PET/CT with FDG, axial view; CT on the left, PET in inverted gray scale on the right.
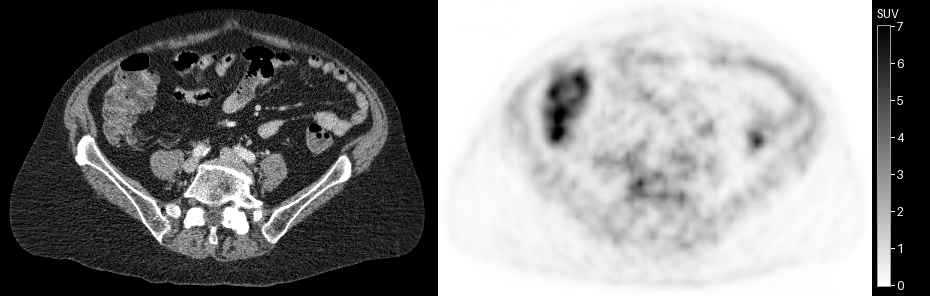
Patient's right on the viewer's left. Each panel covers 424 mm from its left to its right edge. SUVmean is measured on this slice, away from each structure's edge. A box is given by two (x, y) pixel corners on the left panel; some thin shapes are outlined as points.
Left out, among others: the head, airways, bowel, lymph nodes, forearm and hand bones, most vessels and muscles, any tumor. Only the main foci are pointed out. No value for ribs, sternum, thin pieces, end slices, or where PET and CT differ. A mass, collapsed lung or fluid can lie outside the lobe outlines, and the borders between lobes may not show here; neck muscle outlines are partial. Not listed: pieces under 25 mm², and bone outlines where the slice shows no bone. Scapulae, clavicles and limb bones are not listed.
Pelvis.
[{"structure": "left iliac artery", "location": "(234, 145)-(254, 162)"}, {"structure": "right iliac artery", "location": "(194, 143)-(208, 156)"}, {"structure": "left iliac vein", "location": "(220, 148)-(239, 161)"}, {"structure": "right iliac vein", "location": "(183, 157)-(197, 172)"}, {"structure": "left paraspinal muscles", "location": "(221, 234)-(263, 259)", "uptake": "mean SUV 1.5"}, {"structure": "right paraspinal muscles", "location": "(169, 223)-(208, 256)", "uptake": "mean SUV 1.4"}, {"structure": "left gluteus medius", "location": "outline (334, 186) (339, 186) (340, 192) (328, 204) (302, 221) (297, 221) (298, 216) (314, 200)"}, {"structure": "right gluteus medius", "location": "outline (87, 166) (102, 174) (126, 197) (136, 210) (136, 218) (101, 195) (84, 179) (81, 170)", "uptake": "mean SUV 1.1"}, {"structure": "left psoas muscle", "location": "(260, 154)-(285, 189)", "uptake": "mean SUV 1.6"}, {"structure": "right psoas muscle", "location": "(152, 151)-(183, 179)", "uptake": "mean SUV 2.1"}, {"structure": "left pelvic bone", "location": "outline (340, 156) (347, 156) (350, 176) (312, 199) (276, 241) (267, 241) (263, 227) (275, 210) (311, 190)", "uptake": "mean SUV 1.4"}, {"structure": "right pelvic bone", "location": "outline (87, 134) (93, 137) (103, 159) (135, 190) (154, 200) (168, 220) (170, 227) (160, 241) (144, 224) (134, 203) (108, 176) (93, 165) (78, 164) (75, 159) (78, 143)", "uptake": "mean SUV 1.3"}, {"structure": "sacrum", "location": "(166, 205)-(180, 216) and (254, 211)-(262, 221)"}, {"structure": "vertebra", "location": "(184, 165)-(260, 207) and (223, 210)-(243, 233) and (191, 214)-(203, 224) and (209, 227)-(217, 242)", "uptake": "mean SUV 2.7 outside the focus"}]
There is a focus of increased uptake in the spine (SUV up to 5.9 here), at (194, 179)-(205, 189).
There is increased uptake outside the named organs at (109, 72)-(149, 142) and (315, 135)-(323, 145) (highest among them: peak above the display maximum of SUV 7).